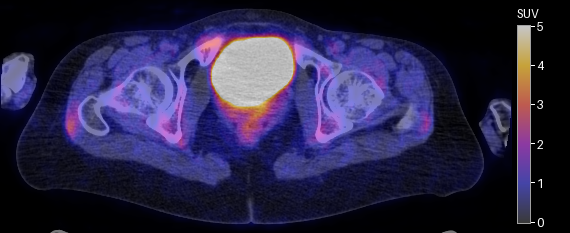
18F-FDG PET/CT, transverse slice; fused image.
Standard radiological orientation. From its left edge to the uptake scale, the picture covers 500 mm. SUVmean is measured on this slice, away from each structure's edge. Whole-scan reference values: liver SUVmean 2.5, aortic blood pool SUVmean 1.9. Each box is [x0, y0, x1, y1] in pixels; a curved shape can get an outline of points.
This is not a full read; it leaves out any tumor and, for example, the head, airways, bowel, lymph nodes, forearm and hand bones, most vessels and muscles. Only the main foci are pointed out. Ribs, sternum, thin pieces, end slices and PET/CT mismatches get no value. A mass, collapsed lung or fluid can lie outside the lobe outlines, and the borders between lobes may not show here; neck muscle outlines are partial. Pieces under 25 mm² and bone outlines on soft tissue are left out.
Pelvic level.
On this slice:
- Bladder: [212, 36, 296, 97]; peak above the display maximum of SUV 5
- Right femoral artery: [160, 41, 168, 50]
- Left femoral vein: [326, 46, 334, 54]
- Right femoral vein: [169, 44, 177, 51]
- Left gluteus maximus: [278, 134, 422, 179]; mean SUV 0.7
- Right gluteus maximus: [77, 134, 227, 182]; mean SUV 0.7
- Left iliopsoas muscle: [346, 48, 379, 70]; mean SUV 1.0
- Right iliopsoas muscle: [126, 46, 154, 62]; mean SUV 1.0
- Left pelvic bone around the acetabulum: outline 294,43 340,64 337,76 331,77 323,86 322,97 335,111 353,122 350,130 325,142 315,137 317,74 311,68 301,67 295,60; mean SUV 1.4
- Right acetabulum, superior pubic ramus and ischium: outline 217,35 222,35 225,40 213,59 207,65 189,62 183,69 185,97 180,111 180,137 176,142 169,142 149,127 146,120 149,115 162,111 171,98 173,101 177,96 177,81 169,71 172,64; mean SUV 1.6
- Left femur: [327, 69, 385, 122] and [398, 102, 417, 130]; mean SUV 0.8
- Right femur: [77, 65, 172, 135]; mean SUV 0.9